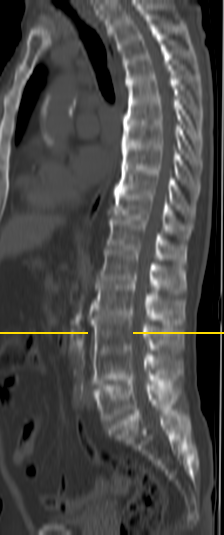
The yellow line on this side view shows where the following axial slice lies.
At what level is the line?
The line runs through the body of L3.
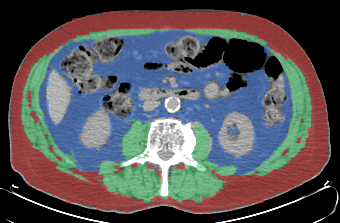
Transverse CT slice, soft-tissue window, with three tissues tinted.
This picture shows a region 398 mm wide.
Tissue areas on this L3 slice:
Green: skeletal muscle, 144 cm²
Blue: visceral fat, 192 cm²
Red: subcutaneous fat, 211 cm²